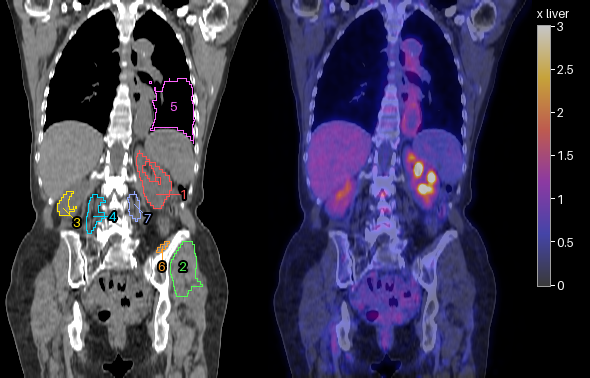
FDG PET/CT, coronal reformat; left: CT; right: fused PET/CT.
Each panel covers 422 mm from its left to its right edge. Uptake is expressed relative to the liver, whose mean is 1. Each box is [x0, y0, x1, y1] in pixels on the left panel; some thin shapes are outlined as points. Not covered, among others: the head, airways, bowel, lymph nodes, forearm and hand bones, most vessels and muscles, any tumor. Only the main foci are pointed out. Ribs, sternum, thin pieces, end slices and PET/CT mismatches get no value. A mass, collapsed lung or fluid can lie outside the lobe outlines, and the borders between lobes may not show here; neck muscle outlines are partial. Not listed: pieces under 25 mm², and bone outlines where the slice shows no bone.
The plane lies in the middle of the trunk.
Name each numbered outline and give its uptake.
1: left kidney, mean uptake 1.8 times the liver's
2: left gluteus medius, mean uptake 0.3 times the liver's
3: right kidney
4: right deep back muscles, mean uptake 0.3 times the liver's
5: left lower lobe, mean uptake 0.3 times the liver's
6: left iliacus
7: left deep back muscles
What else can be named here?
Liver: [39, 122, 102, 199]; mean uptake on this slice 1.0 times the whole liver's mean
Right lower lobe: [44, 66, 119, 133]; mean uptake 0.3 times the liver's
Left upper lobe: [133, 12, 189, 90]; mean uptake 0.2 times the liver's
Right upper lobe: [53, 12, 118, 77]; mean uptake 0.2 times the liver's
Spleen: [144, 131, 193, 183]; mean uptake 0.7 times the liver's
Aorta: [134, 100, 152, 136] and [136, 41, 153, 58]; mean uptake 0.8 times the liver's
Pulmonary artery: outline 145,62 149,62 149,65 153,66 155,71 158,72 159,75 161,75 160,83 160,81 157,80 155,74 152,74 151,71 146,71 146,69 143,68
Left gluteus maximus: [186, 287, 205, 327]; mean uptake 0.3 times the liver's
Right gluteus maximus: [31, 266, 60, 358] and [50, 362, 55, 374]; mean uptake 0.3 times the liver's
Right gluteus medius: [53, 241, 67, 296]; mean uptake 0.3 times the liver's
Left ilium and ischium: outline 178,231 188,231 188,236 178,244 172,255 169,256 166,293 170,308 168,315 164,319 168,325 168,330 164,349 156,352 152,344 155,340 154,322 160,294 158,287 151,283 149,277 151,274 151,262 156,256 160,256 161,253 165,253 169,249; mean uptake 0.4 times the liver's
Right ilium: [60, 231, 84, 286]; mean uptake 0.6 times the liver's
Right hip bone: [68, 303, 83, 349]; mean uptake 0.3 times the liver's
Sacrum: outline 82,250 83,253 96,256 99,262 136,262 136,265 133,265 132,268 130,265 128,268 99,268 96,274 86,283 85,259 82,255 and [145, 262, 148, 277]; mean uptake 0.4 times the liver's
Left clavicle: [178, 6, 186, 15]
Right clavicle: [73, 3, 79, 8]
Left humerus: [203, 0, 228, 33]; mean uptake 0.1 times the liver's
Right humerus: [26, 0, 52, 18]; mean uptake 0.2 times the liver's
Left scapula: [187, 16, 215, 40]
Right scapula: [61, 3, 66, 11] and [42, 16, 48, 21]
Vertebrae (parts of 15 levels): [112, 0, 142, 15] and [117, 16, 134, 27] and [119, 28, 131, 36] and [121, 37, 128, 43] and [121, 84, 124, 90] and [115, 91, 128, 102] and [111, 103, 131, 118] and [108, 119, 131, 133] and [108, 134, 130, 149] and [106, 150, 109, 161] and [124, 153, 126, 165] and outline 105,166 107,166 109,178 111,175 113,178 116,175 120,178 122,169 126,169 127,175 135,175 135,180 122,181 121,196 115,186 111,187 106,196 105,178 92,177 93,172 104,172 and [102, 184, 104, 193] and [124, 184, 127, 193] and [110, 194, 122, 208] and [124, 200, 127, 208] and [109, 209, 124, 224] and outline 125,216 129,216 130,230 126,230 125,233 118,233 117,230 114,230 113,233 109,233 108,236 102,236 102,231 108,231 113,225 117,225 118,228 123,228 and [99, 222, 104, 227] and [102, 231, 138, 261] and [86, 234, 106, 249]; mean uptake 0.6 times the liver's
Right ribs: outline 102,3 109,3 109,5 107,6 107,8 101,8 100,11 96,11 95,15 91,15 90,18 88,18 91,9 97,9 98,6 102,5 and [69, 31, 75, 40] and [56, 53, 60, 61] and [49, 72, 53, 77] and [45, 87, 48, 96] and [42, 103, 46, 111] and [42, 116, 45, 124] and [39, 131, 41, 143] and [36, 153, 38, 161] and [100, 156, 103, 165] and [39, 178, 41, 183]
Left ribs: [146, 3, 164, 18] and [176, 34, 182, 43] and [186, 59, 191, 68] and [190, 75, 194, 83] and [193, 94, 196, 105] and [195, 109, 198, 121] and [193, 128, 196, 136] and [195, 144, 197, 152] and [129, 159, 131, 165] and [195, 162, 197, 171] and [189, 184, 191, 193]
Increased uptake in or close to the left kidney lies at [141, 156, 146, 158], [146, 162, 155, 177] and [149, 172, 167, 193]; brightest of these: peak above 3 times the liver's mean, the top of the scale.